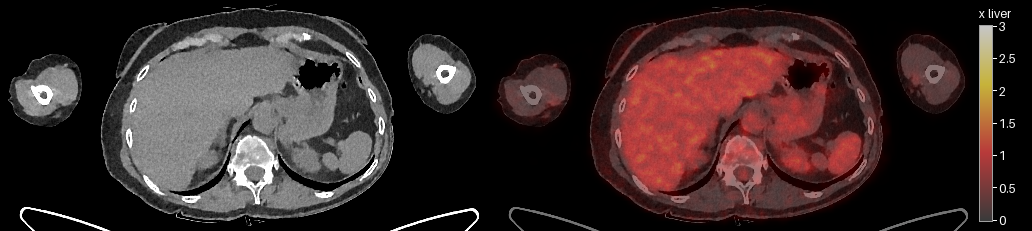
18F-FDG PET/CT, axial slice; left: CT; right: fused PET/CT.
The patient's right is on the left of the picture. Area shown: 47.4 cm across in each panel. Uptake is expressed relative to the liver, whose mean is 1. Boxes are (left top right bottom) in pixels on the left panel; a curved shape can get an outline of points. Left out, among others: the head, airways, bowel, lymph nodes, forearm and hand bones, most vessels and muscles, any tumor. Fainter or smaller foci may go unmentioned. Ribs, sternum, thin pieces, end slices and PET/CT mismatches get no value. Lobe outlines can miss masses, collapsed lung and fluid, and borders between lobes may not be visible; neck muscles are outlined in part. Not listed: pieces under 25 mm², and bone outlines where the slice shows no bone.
Lower chest and upper abdomen.
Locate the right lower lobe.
At (184 163 226 194).
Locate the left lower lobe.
Outline 281,161 299,177 316,183 346,182 332,189 313,188 293,179 282,166 and (349 164 369 180).
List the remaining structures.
Left deep back muscles: (262 184 313 206); mean uptake 0.2 times the liver's
Spleen: (324 131 372 173); mean uptake 1.0 times the liver's
Inferior vena cava: (229 109 237 116)
Liver: (134 46 300 189); here 1.0 times the whole liver's mean
Left kidney: (292 146 320 171); mean uptake 0.9 times the liver's
Vertebrae (parts of two levels): (232 137 272 182) and (247 183 263 203); mean uptake 0.8 times the liver's
Right adrenal gland: (215 123 228 146)
Aorta: (253 111 277 133); mean uptake 0.8 times the liver's
Right ribs: (137 65 148 80) and (129 99 136 111) and (126 129 131 146) and (228 165 232 173) and (143 175 162 194) and (182 196 199 201)
Left ribs: (346 52 359 66) and (368 89 374 101) and (379 116 384 132) and (362 159 378 178) and (315 192 333 197)
Right deep back muscles: (203 186 251 208); mean uptake 0.2 times the liver's
Stomach: (273 54 341 140); mean uptake 0.6 times the liver's
Right humerus: (31 84 53 105); mean uptake 0.2 times the liver's
Left humerus: (436 65 455 82); mean uptake 0.2 times the liver's
Right kidney: (196 151 217 169)